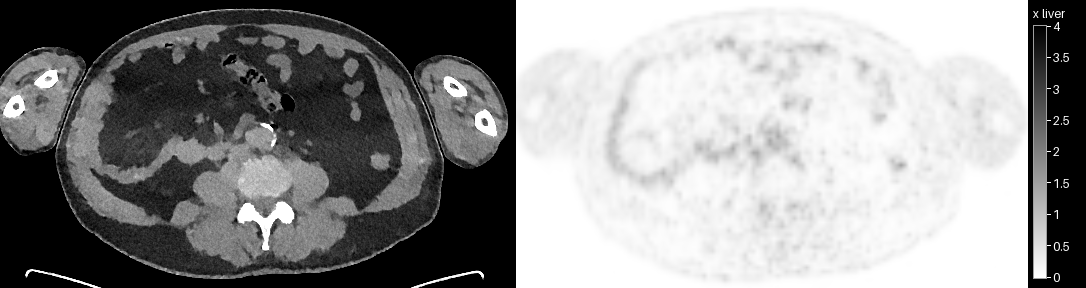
[18F]FDG PET/CT, transverse slice; CT on the left, PET in inverted gray scale on the right.
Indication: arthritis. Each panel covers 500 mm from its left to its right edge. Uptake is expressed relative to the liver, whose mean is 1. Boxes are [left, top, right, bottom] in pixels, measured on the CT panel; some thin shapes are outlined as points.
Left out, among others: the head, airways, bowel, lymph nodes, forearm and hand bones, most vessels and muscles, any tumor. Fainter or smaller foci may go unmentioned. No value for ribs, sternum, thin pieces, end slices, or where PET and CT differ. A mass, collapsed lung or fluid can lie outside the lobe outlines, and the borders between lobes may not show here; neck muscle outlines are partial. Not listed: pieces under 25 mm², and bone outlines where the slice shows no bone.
Abdominal level.
| Structure | Location | Uptake |
|---|---|---|
| aorta | [247, 124, 275, 149] | mean uptake 0.9 times the liver's |
| inferior vena cava | [230, 144, 249, 158] | - |
| left deep back muscles | [274, 210, 339, 258] | mean uptake 0.3 times the liver's |
| right deep back muscles | [191, 216, 259, 261] | mean uptake 0.2 times the liver's |
| left psoas | [291, 160, 325, 198] | mean uptake 0.2 times the liver's |
| right psoas | [195, 162, 236, 204] | mean uptake 0.2 times the liver's |
| vertebrae (parts of two levels) | [236, 202, 252, 223] and [276, 202, 294, 223] and outline 278,207 286,211 287,223 280,218 272,222 268,250 264,250 261,227 257,221 244,221 244,213 252,208 262,219 268,219 | - |